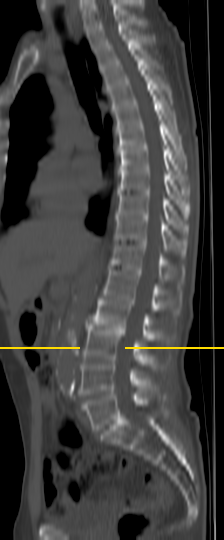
Sagittal CT along the spine; the yellow line, broken over the vertebra, marks the level of the next picture.
The line crosses the L3 vertebral body.
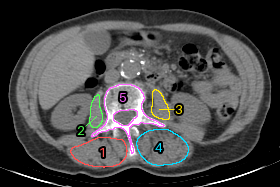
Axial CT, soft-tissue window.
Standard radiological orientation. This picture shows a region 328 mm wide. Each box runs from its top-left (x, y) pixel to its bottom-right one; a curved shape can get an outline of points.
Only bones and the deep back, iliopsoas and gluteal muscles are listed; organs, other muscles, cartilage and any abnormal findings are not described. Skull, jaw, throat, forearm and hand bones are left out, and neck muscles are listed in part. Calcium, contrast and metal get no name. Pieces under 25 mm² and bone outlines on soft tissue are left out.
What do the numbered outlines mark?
1: right deep back muscles
2: right psoas
3: left psoas
4: left deep back muscles
5: L3 vertebra
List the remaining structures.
Part of L2: (132, 127) to (137, 134)